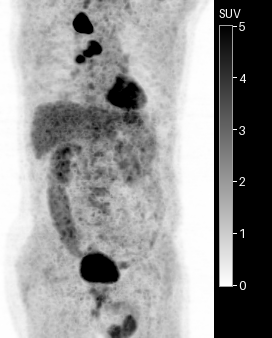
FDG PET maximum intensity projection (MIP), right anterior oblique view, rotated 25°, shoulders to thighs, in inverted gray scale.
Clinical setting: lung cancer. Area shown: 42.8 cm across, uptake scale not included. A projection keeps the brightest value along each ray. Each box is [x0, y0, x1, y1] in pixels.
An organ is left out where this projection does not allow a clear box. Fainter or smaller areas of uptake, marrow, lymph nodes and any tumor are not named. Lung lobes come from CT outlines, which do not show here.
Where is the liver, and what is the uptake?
At [29, 99, 135, 165]; projected value about SUV 3.1.
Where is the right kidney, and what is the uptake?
At [47, 135, 79, 198]; peak above SUV 5, the top of the scale.
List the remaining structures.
Left kidney: [109, 134, 147, 198]; peak SUV 4.1 in this picture
Urinary bladder: [77, 251, 121, 284]; peak above SUV 5, the top of the scale
Heart: [82, 70, 149, 116]; peak above SUV 5, the top of the scale
Focal uptake in the chest, right of the midline, at [72, 11, 94, 34]: peak above SUV 5, the top of the scale. There is a focus of increased uptake in the chest (peak above SUV 5, the top of the scale), at [75, 40, 102, 63]. A focus of increased uptake lies in the region below the hip bones, left of the midline, at [109, 330, 120, 337]; peak SUV 4.5 in this picture.
Further areas of uptake project over the abdomen or pelvis at [124, 314, 136, 329]; peak SUV 4.5 in this picture.